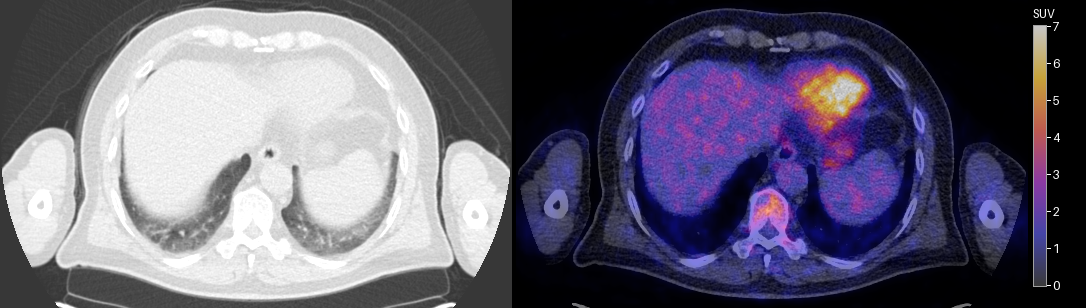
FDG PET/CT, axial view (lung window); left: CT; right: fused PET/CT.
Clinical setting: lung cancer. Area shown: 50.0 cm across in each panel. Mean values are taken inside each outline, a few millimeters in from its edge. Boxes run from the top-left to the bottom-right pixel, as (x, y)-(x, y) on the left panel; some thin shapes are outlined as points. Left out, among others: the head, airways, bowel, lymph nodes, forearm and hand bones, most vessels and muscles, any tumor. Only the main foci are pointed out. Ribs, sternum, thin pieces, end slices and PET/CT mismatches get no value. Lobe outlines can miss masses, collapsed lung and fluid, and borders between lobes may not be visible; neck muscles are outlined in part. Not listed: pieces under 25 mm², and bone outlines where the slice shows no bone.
Lower chest and upper abdomen.
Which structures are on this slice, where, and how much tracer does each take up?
Structures:
Liver: (124, 60)-(274, 211); SUVmean about 1.9
Left lower lobe: outline (392, 152) (397, 155) (393, 196) (387, 214) (367, 240) (347, 253) (324, 257) (304, 249) (291, 236) (281, 209) (292, 199) (292, 166) (297, 166) (303, 200) (311, 214) (324, 224) (345, 226) (362, 217) (380, 199) (388, 182); SUVmean about 0.8
Right lower lobe: outline (121, 153) (126, 182) (134, 196) (147, 210) (161, 217) (180, 217) (193, 210) (229, 161) (247, 153) (250, 166) (231, 193) (227, 216) (208, 242) (188, 253) (171, 254) (147, 240) (127, 214) (118, 179); SUVmean about 0.6
Spleen: (304, 149)-(380, 222); SUVmean about 1.8
Stomach: (315, 146)-(328, 157)
Myocardium: (303, 70)-(354, 123); SUVmean about 6.1
Left ventricle: (329, 80)-(347, 97)
Right ventricle: (272, 60)-(339, 109); SUVmean about 4.0
Aorta: (260, 163)-(291, 194); SUVmean about 1.8
Inferior vena cava: (232, 130)-(260, 151); SUVmean about 1.6
Left deep back muscles: (255, 250)-(310, 280); SUVmean about 1.0
Right deep back muscles: (195, 250)-(245, 279); SUVmean about 0.8
Left humerus: (463, 199)-(486, 228); SUVmean about 1.2
Right humerus: (29, 188)-(51, 218); SUVmean about 0.7
Sternum: (255, 48)-(272, 51)
Vertebrae (parts of two levels): (220, 189)-(285, 259) and (248, 254)-(254, 265); SUVmean about 2.9
Right ribs: (137, 61)-(151, 77) and (117, 97)-(126, 117) and (109, 138)-(116, 160) and (112, 192)-(134, 236) and (216, 241)-(221, 249) and (166, 254)-(201, 266)
Left ribs: (371, 67)-(388, 89) and (397, 109)-(407, 132) and (400, 150)-(407, 174) and (380, 198)-(399, 237) and (281, 239)-(290, 252) and (301, 255)-(344, 268)